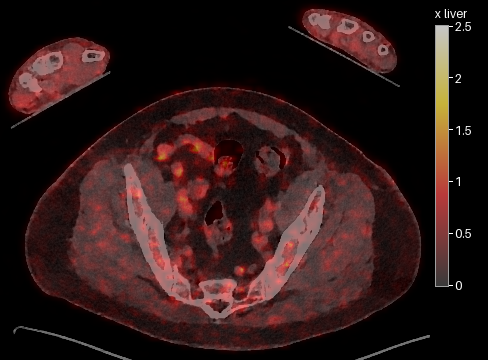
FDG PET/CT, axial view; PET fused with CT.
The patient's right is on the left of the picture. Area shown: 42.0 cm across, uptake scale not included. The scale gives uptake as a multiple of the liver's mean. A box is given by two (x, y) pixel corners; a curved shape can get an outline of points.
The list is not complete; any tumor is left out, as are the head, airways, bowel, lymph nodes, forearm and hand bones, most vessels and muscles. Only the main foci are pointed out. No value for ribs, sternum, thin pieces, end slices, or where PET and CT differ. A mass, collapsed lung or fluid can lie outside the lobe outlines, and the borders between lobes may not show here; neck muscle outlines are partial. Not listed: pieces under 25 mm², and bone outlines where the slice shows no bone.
The slice passes through the pelvis.
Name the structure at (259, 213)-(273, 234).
Left iliac vein.
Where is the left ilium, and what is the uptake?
Outline (318, 186) (322, 186) (325, 192) (319, 231) (279, 291) (267, 299) (269, 261) (275, 257) (283, 232) (300, 214) (313, 189); mean uptake 0.4 times the liver's.
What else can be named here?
Right deep back muscles: (188, 309)-(207, 320)
Right ilium: outline (128, 164) (139, 181) (146, 205) (162, 226) (163, 248) (171, 272) (168, 291) (158, 282) (144, 257) (129, 220) (128, 174) (124, 168); mean uptake 0.5 times the liver's
Sacrum: (172, 269)-(266, 319); mean uptake 0.5 times the liver's
Left gluteus medius: (296, 181)-(370, 285); mean uptake 0.3 times the liver's
Left gluteus maximus: outline (366, 250) (367, 283) (352, 298) (333, 308) (290, 320) (267, 325) (257, 320) (257, 313) (297, 293) (318, 289) (344, 278); mean uptake 0.3 times the liver's
Right iliac artery: (177, 189)-(187, 198)
Right gluteus maximus: outline (77, 241) (84, 242) (106, 261) (170, 299) (178, 307) (179, 317) (166, 318) (145, 311) (95, 286) (75, 266); mean uptake 0.3 times the liver's
Left iliopsoas: (272, 167)-(322, 224); mean uptake 0.2 times the liver's
Left iliac artery: (262, 201)-(271, 214)
Left deep back muscles: (237, 315)-(248, 321)
Right iliac vein: (179, 199)-(191, 218)
Left gluteus minimus: (312, 184)-(344, 251); mean uptake 0.3 times the liver's
Right gluteus medius: (77, 169)-(145, 272); mean uptake 0.3 times the liver's
Right iliopsoas: (134, 161)-(175, 218); mean uptake 0.2 times the liver's
Right gluteus minimus: (109, 167)-(134, 240); mean uptake 0.2 times the liver's